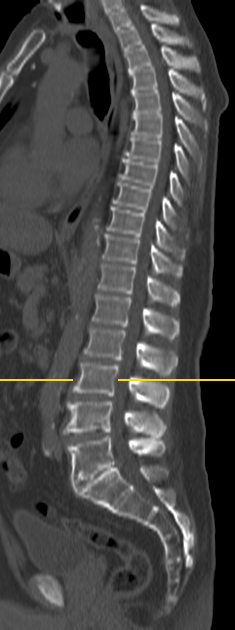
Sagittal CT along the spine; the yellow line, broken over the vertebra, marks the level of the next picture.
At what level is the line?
Level: L3.
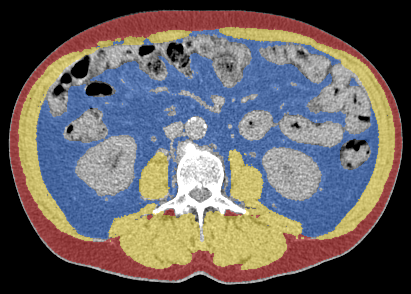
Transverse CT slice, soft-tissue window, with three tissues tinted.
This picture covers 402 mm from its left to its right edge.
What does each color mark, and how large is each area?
Yellow: skeletal muscle, 187 cm²
Red: subcutaneous fat, 140 cm²
Blue: visceral fat, 265 cm²